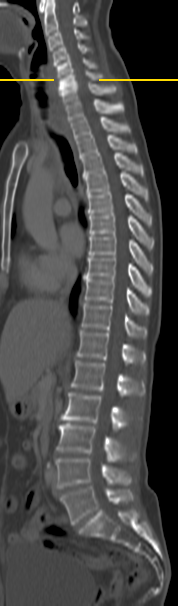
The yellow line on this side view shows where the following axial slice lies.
The slice is at C6.
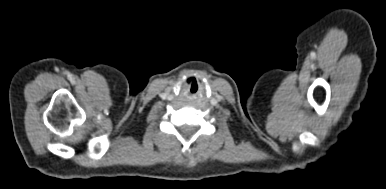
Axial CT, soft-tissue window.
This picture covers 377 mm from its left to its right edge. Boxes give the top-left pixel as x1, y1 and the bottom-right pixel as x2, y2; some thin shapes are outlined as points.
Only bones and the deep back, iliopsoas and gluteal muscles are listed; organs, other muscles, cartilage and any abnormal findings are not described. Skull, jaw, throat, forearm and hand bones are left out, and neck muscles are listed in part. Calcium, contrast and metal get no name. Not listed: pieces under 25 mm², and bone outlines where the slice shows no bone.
| Structure | Location |
|---|---|
| C6 vertebra | outline 167,105 175,111 194,108 203,113 208,110 202,118 206,122 214,119 211,122 213,132 200,133 188,149 183,150 180,139 161,128 174,128 184,141 189,141 201,125 174,123 171,112 163,118 |
| part of C7 | x1=160 y1=122 x2=173 y2=129 |
| right clavicle | x1=88 y1=136 x2=109 y2=157 |
| left humerus | x1=308 y1=77 x2=329 y2=116 |
| right humerus | x1=44 y1=88 x2=84 y2=138 |
| left scapula | x1=300 y1=133 x2=316 y2=144 |
| right scapula | x1=49 y1=141 x2=73 y2=157 |
| left deep back muscles (part) | x1=194 y1=138 x2=214 y2=157 |
| right deep back muscles (part) | x1=155 y1=136 x2=177 y2=155 |